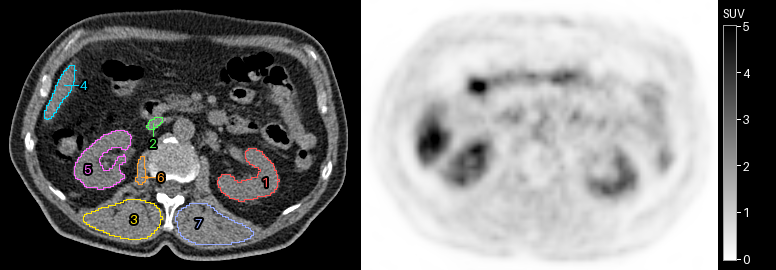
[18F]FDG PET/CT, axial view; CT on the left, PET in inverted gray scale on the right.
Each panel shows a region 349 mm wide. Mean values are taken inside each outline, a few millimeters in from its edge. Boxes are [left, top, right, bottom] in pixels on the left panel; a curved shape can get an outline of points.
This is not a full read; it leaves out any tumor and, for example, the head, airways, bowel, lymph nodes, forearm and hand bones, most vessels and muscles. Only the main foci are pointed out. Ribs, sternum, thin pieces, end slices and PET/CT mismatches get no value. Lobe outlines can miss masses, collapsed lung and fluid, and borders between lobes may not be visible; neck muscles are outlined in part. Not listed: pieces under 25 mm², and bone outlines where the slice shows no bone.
Abdomen.
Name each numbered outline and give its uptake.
1: left kidney, SUVmean about 2.6
2: inferior vena cava
3: right deep back muscles, SUVmean about 0.8
4: liver
5: right kidney, SUVmean about 2.3
6: right psoas
7: left deep back muscles, SUVmean about 0.9
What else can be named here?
Pancreas: [166, 94, 196, 110]; SUVmean about 1.4
Aorta: [172, 117, 194, 139]; SUVmean about 1.7
Left psoas: [198, 162, 208, 190]
Vertebra: [155, 176, 190, 181] and [157, 194, 184, 229]
Right ribs: [41, 88, 45, 95] and [26, 133, 33, 147] and [49, 187, 63, 198]
Left ribs: [323, 162, 331, 176] and [283, 203, 301, 213]
Increased uptake in or close to the right kidney lies at [110, 146, 120, 154]; peak SUV 4.9 in this picture.
There is increased uptake outside the named organs at [110, 81, 124, 91] (peak over SUV 5, where the scale ends). Uptake is also increased at [59, 128, 80, 151] (peak over SUV 5, where the scale ends).